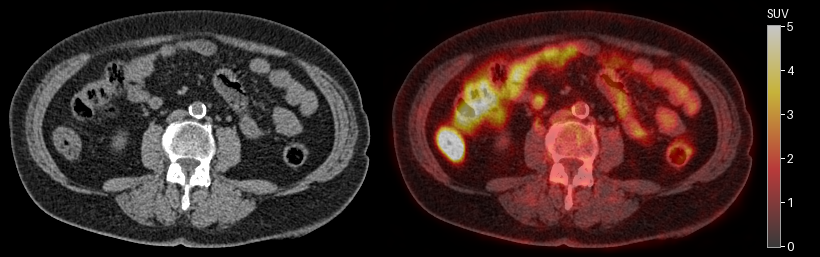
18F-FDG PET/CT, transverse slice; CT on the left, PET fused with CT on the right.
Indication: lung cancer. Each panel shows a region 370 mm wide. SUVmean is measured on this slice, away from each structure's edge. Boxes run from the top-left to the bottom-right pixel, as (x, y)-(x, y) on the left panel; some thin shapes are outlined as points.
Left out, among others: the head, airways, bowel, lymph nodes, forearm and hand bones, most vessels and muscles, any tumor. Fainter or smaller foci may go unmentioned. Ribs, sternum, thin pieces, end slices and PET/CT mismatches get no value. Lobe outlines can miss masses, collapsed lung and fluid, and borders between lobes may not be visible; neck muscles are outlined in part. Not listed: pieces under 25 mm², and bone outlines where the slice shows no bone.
The slice passes through the abdomen.
| Structure | Location | Uptake |
|---|---|---|
| right kidney | (112, 132)-(126, 150) | - |
| aorta | (189, 102)-(205, 116) | - |
| inferior vena cava | (169, 109)-(186, 121) | - |
| left deep back muscles | (193, 182)-(248, 225) | SUVmean about 0.8 |
| right deep back muscles | (121, 182)-(179, 222) | SUVmean about 0.9 |
| left psoas | (216, 128)-(239, 168) | SUVmean about 1.1 |
| right psoas | (141, 125)-(162, 168) | SUVmean about 1.1 |
| vertebrae (parts of two levels) | (163, 122)-(214, 185) and (183, 188)-(189, 208) | SUVmean about 1.9 |
Further areas of uptake in the abdomen or pelvis: (74, 82)-(113, 125), (55, 130)-(80, 159) and (130, 69)-(137, 81); highest among them: peak over SUV 5, where the scale ends.